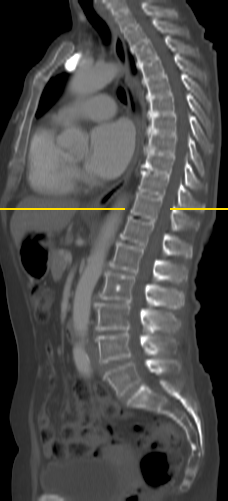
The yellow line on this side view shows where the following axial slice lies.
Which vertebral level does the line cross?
The line runs through the body of T11.
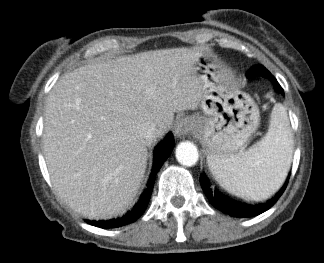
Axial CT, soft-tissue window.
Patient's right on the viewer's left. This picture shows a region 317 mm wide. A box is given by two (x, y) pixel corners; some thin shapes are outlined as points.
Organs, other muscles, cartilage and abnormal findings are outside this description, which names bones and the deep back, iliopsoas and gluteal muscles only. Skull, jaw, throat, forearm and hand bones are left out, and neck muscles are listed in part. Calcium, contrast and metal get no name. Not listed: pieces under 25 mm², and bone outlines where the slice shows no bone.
On this slice:
Part of T10: (176, 217)-(185, 241)
T11 vertebra: (156, 168)-(201, 217)
Left 7th rib: (276, 74)-(287, 90)
Left 8th rib: (289, 112)-(296, 128)
Left 9th rib: (293, 149)-(299, 176)
Left 10th rib: (242, 209)-(273, 225)
Left 11th rib: (197, 195)-(214, 214)
Right 7th rib: (45, 75)-(58, 91)
Right 8th rib: (37, 118)-(41, 134)
Right 9th rib: (39, 155)-(50, 185)
Right 10th rib: (82, 225)-(119, 234)
Right 11th rib: (142, 199)-(158, 220)
Left deep back muscles: (185, 217)-(235, 239)
Right deep back muscles: (126, 218)-(175, 242)